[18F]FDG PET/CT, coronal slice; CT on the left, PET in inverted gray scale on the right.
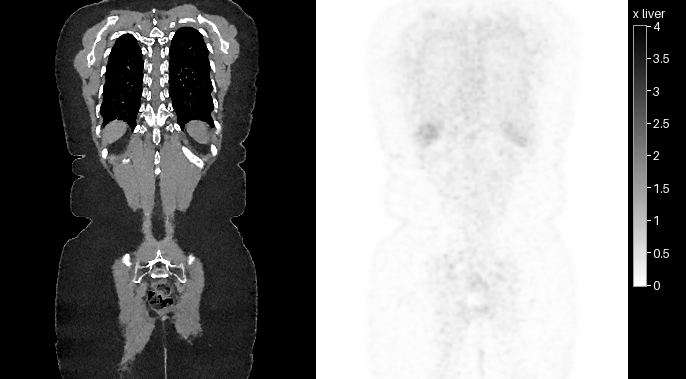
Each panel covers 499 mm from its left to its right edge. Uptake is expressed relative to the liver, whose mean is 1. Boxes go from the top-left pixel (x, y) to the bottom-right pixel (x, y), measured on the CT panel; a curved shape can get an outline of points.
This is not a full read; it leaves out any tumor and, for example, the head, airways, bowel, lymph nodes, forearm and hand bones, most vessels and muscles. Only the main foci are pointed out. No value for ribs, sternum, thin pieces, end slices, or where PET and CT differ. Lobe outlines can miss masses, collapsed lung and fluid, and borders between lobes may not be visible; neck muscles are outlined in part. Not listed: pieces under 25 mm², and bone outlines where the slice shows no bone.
The plane lies in the back part of the trunk.
Structures:
Liver: (102, 120) to (125, 143); here 0.9 times the whole liver's mean
Left lower lobe: (168, 51) to (213, 127); mean uptake 0.3 times the liver's
Right lower lobe: (99, 46) to (142, 128); mean uptake 0.3 times the liver's
Left upper lobe: (169, 26) to (209, 70); mean uptake 0.4 times the liver's
Right upper lobe: (108, 33) to (137, 57)
Spleen: (186, 120) to (209, 143); mean uptake 0.6 times the liver's
Left deep back muscles: (160, 133) to (196, 212) and (162, 243) to (181, 262) and (157, 15) to (172, 32); mean uptake 0.3 times the liver's
Right deep back muscles: (119, 133) to (153, 207) and (136, 243) to (154, 265) and (139, 18) to (152, 35); mean uptake 0.2 times the liver's
Left gluteus maximus: (174, 265) to (201, 337); mean uptake 0.2 times the liver's
Right gluteus maximus: (116, 265) to (150, 352); mean uptake 0.2 times the liver's
Left ilium: (187, 251) to (193, 264)
Right ilium: (121, 253) to (130, 265)
Sacrum: (132, 250) to (185, 280); mean uptake 0.3 times the liver's
Left scapula: outline (199, 14) (214, 23) (217, 26) (221, 37) (225, 41) (228, 41) (228, 49) (226, 52) (222, 50) (221, 39) (213, 26) (207, 20) (199, 22)
Right scapula: outline (108, 15) (115, 15) (116, 18) (114, 22) (110, 22) (108, 24) (105, 25) (104, 26) (104, 29) (103, 29) (101, 31) (101, 33) (99, 34) (99, 38) (95, 41) (95, 43) (93, 45) (93, 48) (92, 49) (93, 59) (92, 60) (92, 63) (89, 65) (87, 59) (87, 55) (88, 53) (90, 52) (91, 48) (93, 47) (93, 43) (98, 31) (102, 26) (107, 22) (107, 16)
Vertebrae (parts of 11 levels): (152, 19) to (155, 23) and (169, 21) to (174, 25) and (149, 26) to (164, 35) and (158, 35) to (167, 42) and (141, 38) to (153, 44) and (149, 48) to (151, 55) and (161, 49) to (164, 58) and (147, 64) to (151, 74) and (160, 64) to (164, 74) and (147, 78) to (151, 85) and (160, 78) to (164, 85) and (147, 91) to (150, 98) and (160, 91) to (164, 98) and (141, 104) to (153, 124) and (157, 104) to (171, 123) and (166, 124) to (173, 130) and (140, 125) to (146, 130) and (152, 128) to (160, 143) and (154, 150) to (159, 162) and (154, 168) to (159, 174); mean uptake 0.5 times the liver's
Right ribs: outline (122, 31) (128, 31) (129, 33) (135, 33) (136, 34) (139, 34) (142, 38) (142, 42) (141, 42) (141, 41) (139, 39) (137, 39) (135, 37) (134, 37) (134, 36) (130, 33) (124, 33) (121, 35) (119, 35) (118, 37) (115, 37) (112, 39) (112, 36) (114, 35) (115, 33) (121, 33) and (104, 48) to (109, 57) and (141, 48) to (146, 54) and (143, 59) to (147, 69) and (101, 66) to (105, 75) and (143, 73) to (147, 83) and (98, 85) to (102, 97) and (142, 88) to (146, 97) and (96, 104) to (99, 117) and (140, 105) to (144, 112) and (133, 125) to (139, 133) and (96, 126) to (99, 133) and (102, 149) to (107, 157)
Left ribs: (181, 19) to (192, 22) and (197, 29) to (205, 35) and (168, 31) to (173, 39) and (206, 44) to (212, 53) and (164, 46) to (168, 55) and (164, 60) to (167, 69) and (210, 60) to (213, 70) and (164, 74) to (167, 82) and (211, 79) to (213, 87) and (163, 88) to (168, 97) and (213, 100) to (217, 110) and (167, 104) to (171, 112) and (214, 120) to (218, 133) and (174, 124) to (180, 130) and (210, 145) to (215, 154) and (182, 148) to (201, 164)